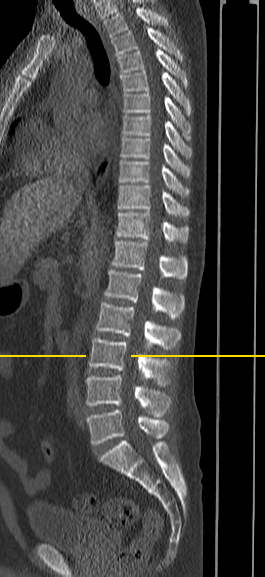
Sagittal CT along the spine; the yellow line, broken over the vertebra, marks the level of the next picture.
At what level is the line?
Level: L3.
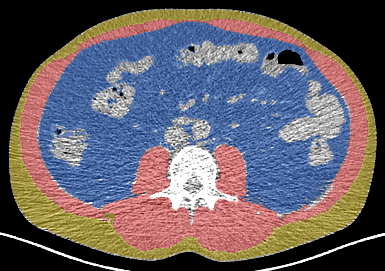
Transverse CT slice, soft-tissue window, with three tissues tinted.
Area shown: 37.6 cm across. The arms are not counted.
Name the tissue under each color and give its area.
Red: skeletal muscle, 175 cm²
Yellow: subcutaneous fat, 118 cm²
Blue: visceral fat, 307 cm²